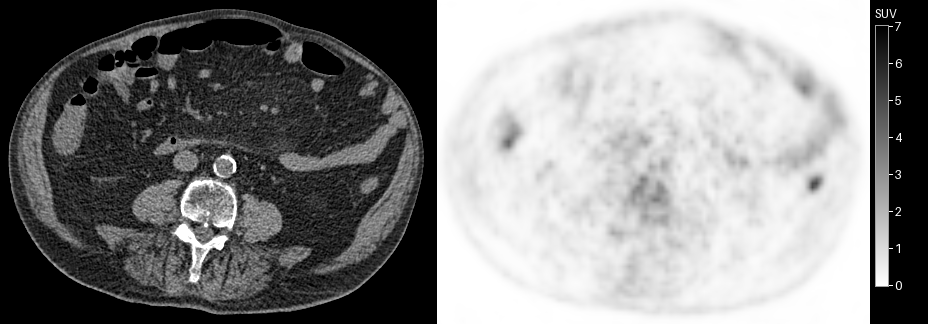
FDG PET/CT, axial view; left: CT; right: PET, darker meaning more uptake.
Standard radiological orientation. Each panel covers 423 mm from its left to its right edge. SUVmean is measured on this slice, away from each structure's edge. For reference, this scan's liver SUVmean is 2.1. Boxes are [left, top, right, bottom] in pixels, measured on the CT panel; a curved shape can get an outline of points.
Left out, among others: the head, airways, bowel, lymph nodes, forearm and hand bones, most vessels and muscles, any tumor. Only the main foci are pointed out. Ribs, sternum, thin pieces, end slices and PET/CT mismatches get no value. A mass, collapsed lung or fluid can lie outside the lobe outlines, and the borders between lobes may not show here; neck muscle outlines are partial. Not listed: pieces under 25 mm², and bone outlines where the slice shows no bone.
Abdominal level.
[{"structure": "aorta", "location": "[214, 156, 236, 177]", "uptake": "SUVmean 1.8, similar to the liver"}, {"structure": "inferior vena cava", "location": "[174, 150, 197, 170]", "uptake": "SUVmean 1.4, below the liver"}, {"structure": "left deep back muscles", "location": "[203, 253, 268, 298]", "uptake": "SUVmean 0.8"}, {"structure": "right deep back muscles", "location": "[126, 239, 187, 291]", "uptake": "SUVmean 0.5"}, {"structure": "left psoas", "location": "[243, 196, 279, 240]", "uptake": "SUVmean 1.0"}, {"structure": "right psoas", "location": "[137, 181, 176, 221]", "uptake": "SUVmean 1.0"}, {"structure": "vertebrae (parts of two levels)", "location": "[180, 181, 236, 227] and [174, 225, 185, 235] and outline 185,228 202,245 220,236 225,238 221,249 212,247 208,250 194,281 189,272 192,266 191,244 178,237", "uptake": "SUVmean 2.2"}]
There is increased uptake outside the named organs at [374, 180, 380, 188] (peak SUV 4.9 in this picture).